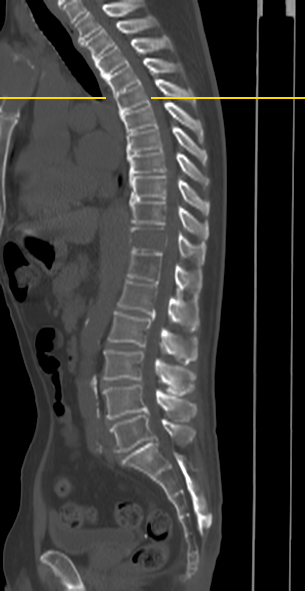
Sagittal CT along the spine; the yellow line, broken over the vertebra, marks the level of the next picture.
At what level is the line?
The line crosses the T5 vertebral body.
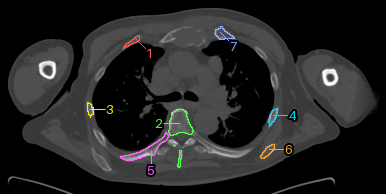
Transverse CT slice, bone window.
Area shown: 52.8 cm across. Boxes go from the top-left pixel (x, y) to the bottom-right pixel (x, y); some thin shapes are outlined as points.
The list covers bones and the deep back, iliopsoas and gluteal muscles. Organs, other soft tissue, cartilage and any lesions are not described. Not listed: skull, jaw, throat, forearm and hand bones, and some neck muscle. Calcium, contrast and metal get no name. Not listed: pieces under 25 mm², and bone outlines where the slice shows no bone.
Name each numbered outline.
1: right rib 2
2: T5
3: right rib 4
4: left rib 5
5: right rib 6
6: left scapula
7: left rib 2
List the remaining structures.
Part of T6: (157, 147) to (167, 154) and (194, 146) to (204, 152) and (185, 138) to (195, 144) and (168, 139) to (177, 144)
Left rib 3: (255, 46) to (266, 58)
Left rib 4: (271, 73) to (277, 88)
Left rib 6: outline (195, 132) (207, 142) (224, 149) (252, 148) (238, 157) (209, 152) (195, 138)
Right rib 3: (95, 67) to (105, 80)
Right rib 5: (94, 128) to (106, 146)
Sternum: (160, 29) to (178, 42)
Left humerus: (322, 68) to (338, 86)
Right humerus: (38, 60) to (56, 79)
Right scapula: (92, 149) to (110, 171)
Left paraspinal muscles: (184, 149) to (208, 163)
Right paraspinal muscles: (154, 149) to (176, 165)